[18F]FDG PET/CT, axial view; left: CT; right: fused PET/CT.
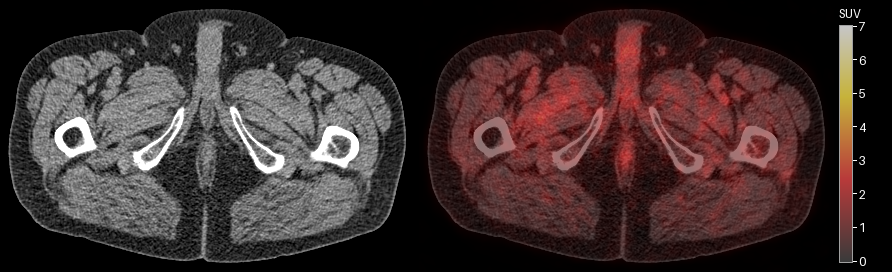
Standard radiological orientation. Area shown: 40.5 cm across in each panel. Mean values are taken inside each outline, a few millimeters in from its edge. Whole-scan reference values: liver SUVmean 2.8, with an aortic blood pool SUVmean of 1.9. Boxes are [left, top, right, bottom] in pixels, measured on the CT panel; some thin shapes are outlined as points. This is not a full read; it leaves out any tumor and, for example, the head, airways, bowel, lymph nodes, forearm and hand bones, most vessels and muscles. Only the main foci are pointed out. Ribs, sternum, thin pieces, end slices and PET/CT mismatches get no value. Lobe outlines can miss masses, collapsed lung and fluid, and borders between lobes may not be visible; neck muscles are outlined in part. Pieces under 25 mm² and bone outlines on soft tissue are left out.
The slice passes through the pelvis.
[{"structure": "left gluteus maximus", "location": "[235, 176, 360, 239]", "uptake": "mean SUV 0.8"}, {"structure": "right gluteus maximus", "location": "[56, 169, 177, 235]", "uptake": "mean SUV 0.8"}, {"structure": "left ischiopubic ramus and ischium", "location": "outline 230,106 237,109 241,122 253,139 283,157 278,170 267,173 255,164 233,125", "uptake": "mean SUV 1.0"}, {"structure": "right ischiopubic ramus and ischium", "location": "outline 181,108 184,109 183,121 174,138 157,164 142,170 136,165 133,154 161,137", "uptake": "mean SUV 1.1"}, {"structure": "left femur", "location": "[310, 125, 358, 166]", "uptake": "mean SUV 1.2"}, {"structure": "right femur", "location": "[55, 117, 96, 156]", "uptake": "mean SUV 0.7"}]